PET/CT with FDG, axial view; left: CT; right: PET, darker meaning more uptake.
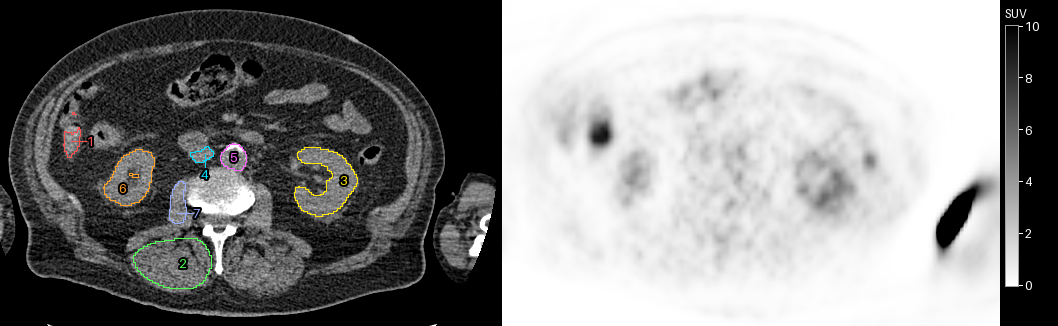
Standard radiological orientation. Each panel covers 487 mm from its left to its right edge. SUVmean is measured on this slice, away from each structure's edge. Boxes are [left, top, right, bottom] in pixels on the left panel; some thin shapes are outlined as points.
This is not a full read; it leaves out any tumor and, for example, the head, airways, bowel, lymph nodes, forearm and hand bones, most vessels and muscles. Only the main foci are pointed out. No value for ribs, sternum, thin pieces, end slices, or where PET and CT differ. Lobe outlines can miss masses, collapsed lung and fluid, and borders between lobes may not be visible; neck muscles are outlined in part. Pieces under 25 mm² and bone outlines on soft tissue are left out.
Abdominal level.
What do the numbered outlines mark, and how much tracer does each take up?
1: liver
2: right deep back muscles, SUVmean 0.8
3: left kidney, SUVmean 3.5
4: inferior vena cava
5: aorta, SUVmean 2.5
6: right kidney, SUVmean 2.5
7: right psoas, SUVmean 1.2
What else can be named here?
Left deep back muscles: [227, 240, 299, 293]; SUVmean 0.8
Left psoas: [252, 186, 271, 226]; SUVmean 1.4
Vertebra: [190, 189, 254, 214] and outline 206,226 211,227 217,234 227,226 234,229 234,233 223,240 220,251 222,268 220,273 215,270 217,254 214,241 203,234
On PET there is increased uptake at [298, 187, 304, 192] and [312, 170, 349, 208], in or next to the left kidney (brightest of these: peak SUV 5.9 in this picture). On PET there is increased uptake at [126, 170, 135, 183], in or next to the right kidney (peak SUV 4.4 in this picture).
Increased uptake at the level of the abdomen, 23 cm left of the midline covers [434, 180, 488, 254] (peak above SUV 10, the top of the scale).
There is increased uptake outside the named organs at [363, 155, 371, 166] (peak SUV 5.2 in this picture). Uptake is also increased at [86, 118, 110, 147] (peak SUV 9.5 in this picture).